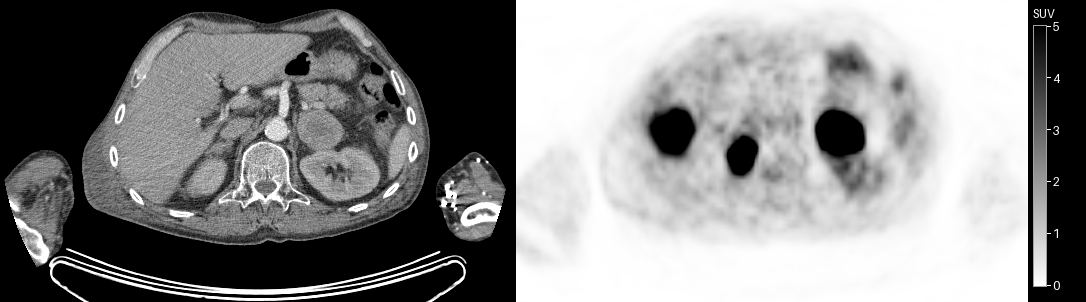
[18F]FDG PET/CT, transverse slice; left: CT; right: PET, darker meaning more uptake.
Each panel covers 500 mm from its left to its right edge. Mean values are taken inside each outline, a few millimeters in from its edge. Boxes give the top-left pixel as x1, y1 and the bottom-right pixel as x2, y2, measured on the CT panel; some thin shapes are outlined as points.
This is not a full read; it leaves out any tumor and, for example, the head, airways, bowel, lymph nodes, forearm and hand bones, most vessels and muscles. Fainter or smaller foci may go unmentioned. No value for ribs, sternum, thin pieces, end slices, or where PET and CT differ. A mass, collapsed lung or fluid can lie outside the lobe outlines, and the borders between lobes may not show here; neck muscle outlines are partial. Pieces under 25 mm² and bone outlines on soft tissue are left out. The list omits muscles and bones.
Abdominal level.
| Structure | Location | Uptake |
|---|---|---|
| left kidney | x1=300 y1=148 x2=379 y2=200 | mean SUV 1.9, above the liver |
| right kidney | x1=188 y1=160 x2=223 y2=194 | - |
| liver | x1=118 y1=32 x2=311 y2=203 and x1=244 y1=100 x2=260 y2=110 | mean SUV 1.4 |
| pancreas | x1=300 y1=83 x2=350 y2=110 | mean SUV 1.7, above the liver |
| spleen | x1=388 y1=124 x2=410 y2=179 | mean SUV 1.4, similar to the liver |
| stomach with its contents | x1=281 y1=49 x2=357 y2=80 | mean SUV 2.3; within 1 cm of its outline or inside it: SUV up to 4.1 here |
| aorta | x1=264 y1=120 x2=288 y2=140 | mean SUV 1.7, above the liver |
| IVC | x1=221 y1=117 x2=250 y2=137 | mean SUV 2.2, above the liver |
| portal or splenic vein | x1=228 y1=94 x2=250 y2=108 and x1=312 y1=101 x2=325 y2=110 | - |
Further areas of uptake in the abdomen or pelvis: x1=299 y1=109 x2=348 y2=158, x1=133 y1=107 x2=178 y2=155 and x1=211 y1=135 x2=241 y2=175; highest among them: peak above the display maximum of SUV 5.